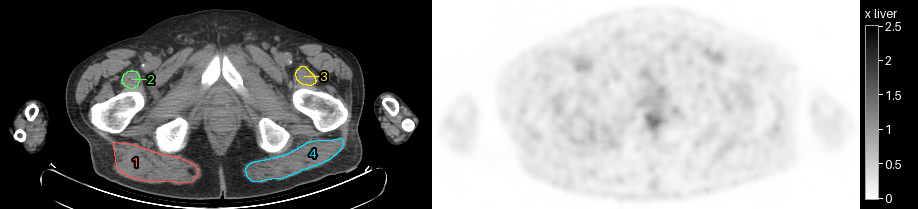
18F-FDG PET/CT, axial view; left: CT; right: PET, darker meaning more uptake.
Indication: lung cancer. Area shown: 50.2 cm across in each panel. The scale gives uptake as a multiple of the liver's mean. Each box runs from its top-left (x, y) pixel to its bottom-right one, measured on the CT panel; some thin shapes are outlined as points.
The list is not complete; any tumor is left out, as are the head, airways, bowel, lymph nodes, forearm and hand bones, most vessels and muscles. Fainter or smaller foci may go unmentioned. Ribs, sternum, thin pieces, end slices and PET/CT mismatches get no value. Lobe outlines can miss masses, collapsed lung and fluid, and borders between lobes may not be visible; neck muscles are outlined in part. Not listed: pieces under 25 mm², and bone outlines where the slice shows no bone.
Pelvic level.
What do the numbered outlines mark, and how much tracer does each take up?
1: right gluteus maximus, mean uptake 0.2 times the liver's
2: right iliopsoas, mean uptake 0.2 times the liver's
3: left iliopsoas, mean uptake 0.2 times the liver's
4: left gluteus maximus, mean uptake 0.2 times the liver's
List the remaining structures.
Left ischium: (259, 118) to (289, 151); mean uptake 0.3 times the liver's
Left pubic bone: (222, 56) to (244, 97); mean uptake 0.4 times the liver's
Right ischium: (156, 118) to (186, 151); mean uptake 0.5 times the liver's
Right pubic body: (202, 57) to (219, 85)
Left femur: (293, 88) to (347, 131); mean uptake 0.3 times the liver's
Right femur: (91, 91) to (143, 133); mean uptake 0.3 times the liver's